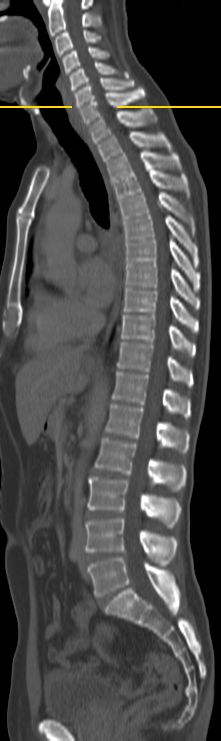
Sagittal CT along the spine; the yellow line, broken over the vertebra, marks the level of the next picture.
The line runs through the body of C7.
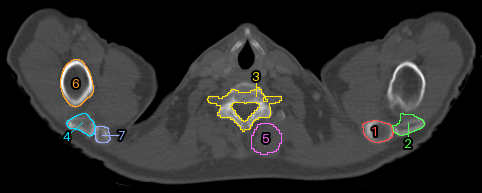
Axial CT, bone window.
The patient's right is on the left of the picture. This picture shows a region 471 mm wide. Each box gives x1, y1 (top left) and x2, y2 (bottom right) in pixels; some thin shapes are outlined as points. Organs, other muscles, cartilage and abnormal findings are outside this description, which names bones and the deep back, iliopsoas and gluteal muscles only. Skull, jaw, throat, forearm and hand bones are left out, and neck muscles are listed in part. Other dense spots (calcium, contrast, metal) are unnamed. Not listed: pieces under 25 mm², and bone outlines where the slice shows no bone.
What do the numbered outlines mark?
1: left clavicle
2: left scapula
3: C7 vertebra
4: right scapula
5: left deep back muscles (part)
6: right humerus
7: right clavicle
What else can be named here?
Part of C6: x1=236 y1=83 x2=253 y2=86
Part of T1: x1=277 y1=110 x2=284 y2=119
Left humerus: x1=386 y1=60 x2=425 y2=113
Right deep back muscles (part): x1=205 y1=121 x2=236 y2=151